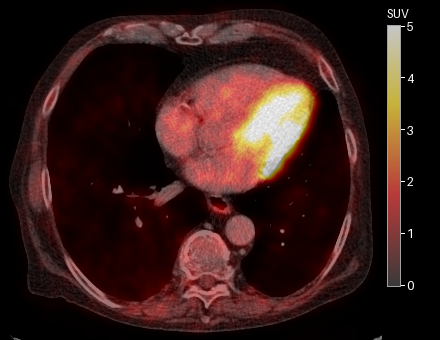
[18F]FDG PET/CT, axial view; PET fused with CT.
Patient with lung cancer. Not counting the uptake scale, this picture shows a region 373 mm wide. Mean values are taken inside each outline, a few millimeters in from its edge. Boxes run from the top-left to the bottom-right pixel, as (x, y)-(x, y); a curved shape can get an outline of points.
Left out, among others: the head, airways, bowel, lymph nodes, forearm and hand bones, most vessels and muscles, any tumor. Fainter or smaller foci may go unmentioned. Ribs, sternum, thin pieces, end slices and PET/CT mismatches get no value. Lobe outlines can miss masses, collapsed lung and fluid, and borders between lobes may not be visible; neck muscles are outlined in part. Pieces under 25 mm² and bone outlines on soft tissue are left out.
The slice passes through the chest.
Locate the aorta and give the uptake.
At (225, 215)-(255, 245) and (199, 120)-(221, 146); SUVmean about 1.0.
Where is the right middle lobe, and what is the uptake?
At (48, 44)-(179, 166); SUVmean about 0.2.
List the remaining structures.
Vertebrae (parts of three levels): (196, 230)-(221, 243) and (182, 235)-(229, 279) and (182, 287)-(229, 306) and (203, 317)-(207, 322); SUVmean about 1.0
Left ventricle: (220, 86)-(301, 166); SUVmean about 4.6
Right atrium: (153, 98)-(198, 159); SUVmean about 1.4
Right ventricle: (186, 63)-(282, 119); SUVmean about 1.3
Right ribs: (42, 86)-(58, 116) and (42, 169)-(52, 208) and outline (66, 258) (72, 261) (85, 279) (109, 301) (121, 306) (108, 305) (89, 293) (74, 276)
Myocardium: outline (283, 75) (306, 83) (312, 95) (312, 113) (298, 142) (286, 157) (273, 168) (262, 171) (259, 167) (282, 145) (299, 120) (302, 111) (300, 90) (295, 85) (280, 86) (245, 125) (226, 123) (226, 118) (259, 87); SUVmean about 3.4
Left ribs: (319, 58)-(338, 91) and (345, 129)-(355, 163) and outline (347, 215) (350, 217) (349, 228) (341, 250) (327, 273) (320, 279) (333, 259) (334, 246) and (228, 279)-(232, 286)
Left lower lobe: (236, 127)-(349, 296); SUVmean about 0.3
Right deep back muscles: (154, 300)-(199, 317); SUVmean about 0.8
Left atrium: (185, 147)-(258, 193); SUVmean about 1.5
Right lower lobe: (48, 140)-(205, 300); SUVmean about 0.4
Left upper lobe: (303, 92)-(341, 134); SUVmean about 0.2
Left deep back muscles: (213, 300)-(261, 316); SUVmean about 0.8